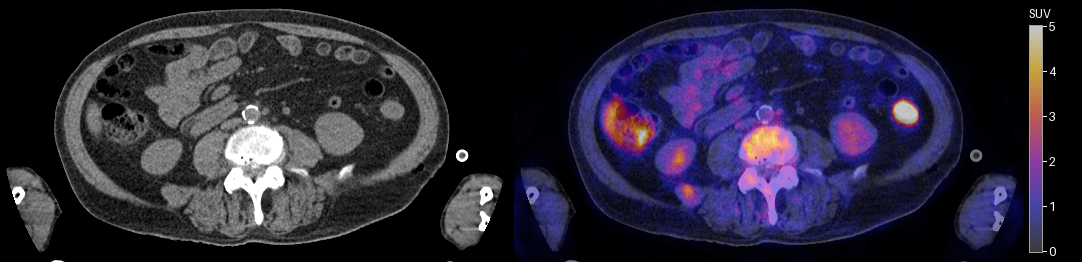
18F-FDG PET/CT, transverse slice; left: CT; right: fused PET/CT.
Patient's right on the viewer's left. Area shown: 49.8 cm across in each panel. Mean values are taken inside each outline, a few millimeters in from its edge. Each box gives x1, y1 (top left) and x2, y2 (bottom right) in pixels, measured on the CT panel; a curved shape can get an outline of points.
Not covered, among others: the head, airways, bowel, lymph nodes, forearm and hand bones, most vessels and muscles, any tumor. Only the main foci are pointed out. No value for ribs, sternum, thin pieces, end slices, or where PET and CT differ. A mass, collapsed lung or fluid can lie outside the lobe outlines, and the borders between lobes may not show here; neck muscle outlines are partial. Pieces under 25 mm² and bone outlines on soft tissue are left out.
Level of the iliac crests.
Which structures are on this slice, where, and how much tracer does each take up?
Structures:
Left kidney: x1=315 y1=113 x2=362 y2=154; SUVmean 1.9
Right kidney: x1=141 y1=139 x2=182 y2=174; SUVmean 2.0
Liver: x1=87 y1=104 x2=100 y2=135
Aorta: x1=241 y1=105 x2=260 y2=123; SUVmean 1.4
Inferior vena cava: x1=223 y1=118 x2=239 y2=128
Left deep back muscles: x1=264 y1=182 x2=323 y2=231; SUVmean 0.8
Right deep back muscles: x1=189 y1=190 x2=251 y2=234; SUVmean 0.9
Left psoas: x1=284 y1=129 x2=319 y2=166; SUVmean 0.6
Right psoas: x1=194 y1=132 x2=223 y2=174; SUVmean 0.8
Left ilium: x1=335 y1=164 x2=353 y2=180
Vertebrae (parts of two levels): x1=244 y1=127 x2=280 y2=163 and x1=266 y1=165 x2=283 y2=184 and x1=224 y1=169 x2=242 y2=189 and x1=291 y1=169 x2=305 y2=174 and outline 266,175 273,178 277,186 268,186 260,193 262,220 257,223 251,193 241,187 250,181 256,184 258,179
There is also increased uptake at x1=379 y1=101 x2=403 y2=123 and x1=124 y1=127 x2=132 y2=145 (brightest of these: peak above SUV 5, the top of the scale), outside the named organs.